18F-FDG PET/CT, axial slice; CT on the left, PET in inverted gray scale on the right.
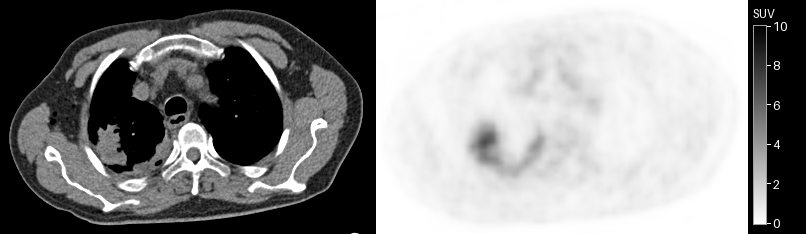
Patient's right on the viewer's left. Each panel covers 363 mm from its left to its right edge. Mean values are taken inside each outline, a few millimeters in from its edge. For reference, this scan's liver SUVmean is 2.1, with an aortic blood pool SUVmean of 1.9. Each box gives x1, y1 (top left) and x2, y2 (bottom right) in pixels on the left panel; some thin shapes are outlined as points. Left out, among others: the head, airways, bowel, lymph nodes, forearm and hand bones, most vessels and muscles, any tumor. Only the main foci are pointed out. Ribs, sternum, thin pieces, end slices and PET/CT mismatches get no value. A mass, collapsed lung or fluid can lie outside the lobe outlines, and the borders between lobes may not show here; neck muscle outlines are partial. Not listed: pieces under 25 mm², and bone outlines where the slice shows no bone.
The slice passes through the chest.
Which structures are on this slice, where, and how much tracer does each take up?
Left upper lobe, x1=201 y1=49 x2=281 y2=164, SUVmean 0.5, well below the liver. Right upper lobe, x1=88 y1=60 x2=161 y2=159, SUVmean 0.6, well below the liver. Left deep back muscles x1=201 y1=171 x2=227 y2=192: SUVmean 0.8. Right deep back muscles, x1=159 y1=173 x2=190 y2=195, SUVmean 0.9. Left scapula: outline 316,119 324,120 326,126 315,131 313,149 294,171 295,180 304,188 295,191 286,187 260,186 249,191 248,188 256,181 276,186 287,180 296,163 312,146 310,127. Right scapula at outline 48,147 59,153 65,173 72,182 99,194 113,206 131,199 138,201 104,210 104,204 99,198 69,183 62,174 61,165 46,158 45,151. Sternum: x1=147 y1=35 x2=207 y2=58. Vertebrae (parts of two levels) x1=179 y1=123 x2=204 y2=141 and outline 204,137 207,155 227,166 229,173 221,175 215,169 202,167 182,169 165,179 162,174 181,156 182,146 203,142 and x1=191 y1=173 x2=198 y2=193: SUVmean 1.6. Right ribs: x1=90 y1=51 x2=120 y2=96 and x1=130 y1=62 x2=135 y2=68 and x1=166 y1=143 x2=179 y2=164 and x1=87 y1=149 x2=107 y2=175 and x1=119 y1=179 x2=146 y2=190. The left ribs are at x1=245 y1=46 x2=278 y2=90 and x1=276 y1=131 x2=287 y2=155 and x1=208 y1=139 x2=217 y2=157 and x1=242 y1=166 x2=264 y2=176.
An area of increased uptake lies in the chest, right of the midline, next to the right upper lobe, covering x1=93 y1=124 x2=168 y2=175; peak SUV 7.0 in this picture.